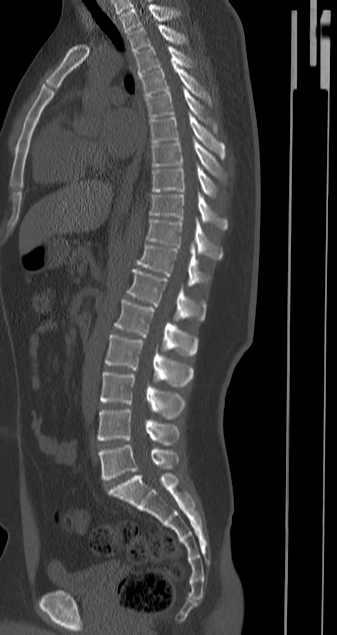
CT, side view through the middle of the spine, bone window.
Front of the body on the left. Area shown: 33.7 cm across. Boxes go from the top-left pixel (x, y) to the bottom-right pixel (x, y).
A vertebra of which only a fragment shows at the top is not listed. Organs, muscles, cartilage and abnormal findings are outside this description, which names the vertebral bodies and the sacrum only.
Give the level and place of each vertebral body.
The vertebral bodies shown are:
C7: (114, 0) to (130, 9) (only partly shown)
T1: (121, 11) to (140, 28)
T2: (129, 29) to (147, 48)
T3: (136, 50) to (158, 72)
T4: (143, 71) to (167, 93)
T5: (147, 94) to (172, 116)
T6: (150, 119) to (177, 140)
T7: (152, 143) to (182, 165)
T8: (152, 169) to (183, 191)
T9: (151, 194) to (183, 217)
T10: (147, 220) to (181, 245)
T11: (141, 246) to (176, 273)
T12: (130, 272) to (166, 302)
L1: (116, 302) to (152, 334)
L2: (105, 335) to (141, 367)
L3: (102, 373) to (133, 402)
L4: (98, 410) to (130, 440)
L5: (100, 447) to (136, 479)
Sacrum and coccyx: (108, 476) to (207, 620)